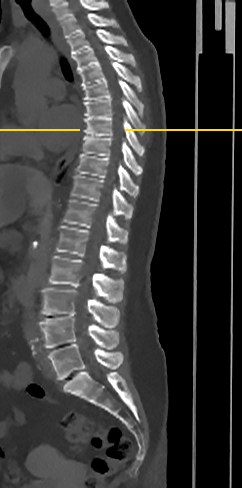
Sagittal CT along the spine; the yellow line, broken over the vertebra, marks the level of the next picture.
The line runs through the body of T8.
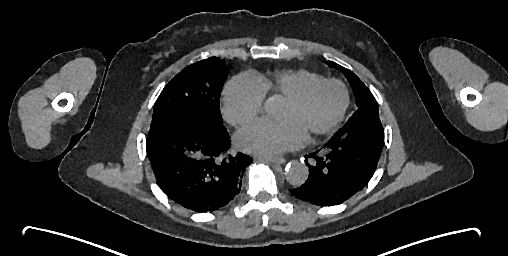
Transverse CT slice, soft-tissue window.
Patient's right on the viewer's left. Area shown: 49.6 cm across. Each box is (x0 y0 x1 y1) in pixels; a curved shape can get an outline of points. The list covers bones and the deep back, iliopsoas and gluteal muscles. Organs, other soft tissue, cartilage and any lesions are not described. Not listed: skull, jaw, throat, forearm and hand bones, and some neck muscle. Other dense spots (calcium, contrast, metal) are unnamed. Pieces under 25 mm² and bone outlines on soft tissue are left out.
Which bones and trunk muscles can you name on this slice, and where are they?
On this slice:
Part of T7: (262 215 267 224)
T8 vertebra: (248 164 276 195) and (234 199 292 217)
Left 4th rib: (325 54 352 69)
Left 5th rib: (370 85 381 104)
Left 6th rib: (385 127 390 147)
Left 7th rib: (367 170 383 192)
Left 8th rib: (314 205 344 214)
Right 4th rib: (199 53 207 58)
Right 5th rib: (148 82 164 107)
Right 6th rib: (137 134 146 160)
Right 7th rib: (151 184 169 207)
Right 8th rib: (189 213 216 221)
Sternum: (249 45 282 57)
Left humerus: (461 87 483 106)
Right humerus: (51 92 73 112)
Left deep back muscles: (270 210 310 227)
Right deep back muscles: (219 210 259 230)